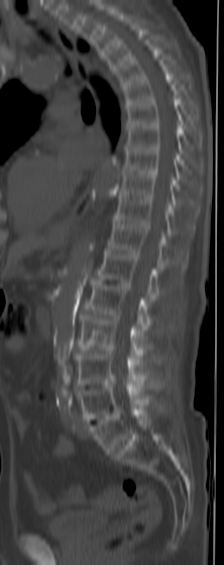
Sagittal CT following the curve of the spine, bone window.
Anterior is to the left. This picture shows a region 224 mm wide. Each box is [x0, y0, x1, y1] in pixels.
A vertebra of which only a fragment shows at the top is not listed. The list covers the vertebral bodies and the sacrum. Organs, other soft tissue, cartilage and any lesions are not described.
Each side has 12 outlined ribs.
Levels are numbered from the top of the neck down, with 7 cervical, then 12 thoracic (whether or not they carry ribs), then lumbar. Counted this way, this spine has six lumbar vertebrae, the last being L6. Such a spine can be numbered in other ways too.
The vertebral bodies shown are:
- C7: [48, 0, 64, 14] (only partly shown)
- T1: [62, 8, 78, 25]
- T2: [79, 15, 98, 39]
- T3: [95, 30, 114, 50]
- T4: [107, 44, 130, 66]
- T5: [117, 60, 143, 84]
- T6: [124, 80, 153, 104]
- T7: [128, 103, 158, 124]
- T8: [128, 125, 158, 144]
- T9: [125, 150, 157, 174]
- T10: [122, 170, 154, 196]
- T11: [116, 198, 151, 224]
- T12: [110, 220, 146, 254]
- L1: [100, 254, 136, 285]
- L2: [87, 280, 123, 314]
- L3: [80, 315, 115, 349]
- L4: [79, 355, 112, 384]
- L5: [79, 385, 114, 419]
- L6: [94, 425, 126, 449]
- Sacrum and coccyx: [109, 430, 189, 549]